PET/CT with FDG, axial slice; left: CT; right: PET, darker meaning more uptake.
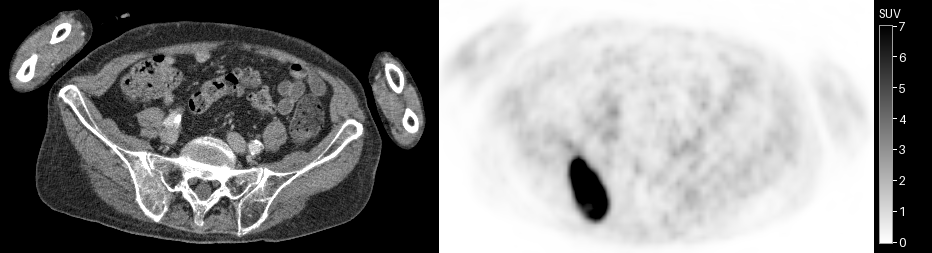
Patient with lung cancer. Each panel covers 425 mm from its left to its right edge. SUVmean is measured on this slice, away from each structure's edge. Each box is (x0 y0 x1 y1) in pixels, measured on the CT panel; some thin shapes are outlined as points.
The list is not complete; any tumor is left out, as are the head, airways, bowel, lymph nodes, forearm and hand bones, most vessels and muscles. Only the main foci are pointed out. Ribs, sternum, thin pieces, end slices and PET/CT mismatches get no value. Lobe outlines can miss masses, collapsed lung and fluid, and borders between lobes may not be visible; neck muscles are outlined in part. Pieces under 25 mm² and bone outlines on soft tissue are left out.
Pelvic level.
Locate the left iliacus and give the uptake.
Outline 333,128 335,133 331,142 317,158 289,169 273,167 273,163 288,154 311,150; SUVmean about 1.1.
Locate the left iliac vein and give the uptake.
At (227 131 246 153); SUVmean about 1.5.
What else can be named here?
Left ilium: outline 348,119 360,123 360,135 348,142 337,155 291,179 275,194 263,221 238,235 239,203 258,186 264,171 290,173 306,167 325,152; SUVmean about 1.3
Right gluteus maximus: outline 88,170 95,171 120,188 135,203 137,215 128,215 107,201 91,186 85,173; SUVmean about 0.7
Right iliac artery: (164 110 180 126)
Left gluteus medius: outline 352,145 357,145 357,159 343,178 326,189 276,204 279,194 291,183 334,162; SUVmean about 1.1
Right gluteus medius: outline 64,113 77,120 127,171 129,189 119,186 82,158 65,129; SUVmean about 1.2
Right deep back muscles: (167 200 190 227); SUVmean about 1.0
Left iliac artery: (248 140 261 153)
Right ilium: outline 67,85 77,88 93,121 108,139 124,150 146,153 147,166 166,203 166,210 158,221 148,216 136,199 136,187 127,163 91,132 59,95; SUVmean about 1.4 outside the focus
Right iliopsoas: (90 107 164 149); SUVmean about 1.6
Sacrum: (147 154 261 218); SUVmean about 1.1
Left gluteus maximus: (268 200 304 224); SUVmean about 0.8
Left psoas: (262 122 284 149); SUVmean about 1.0
Left deep back muscles: (205 207 234 232); SUVmean about 1.0
Vertebra: (194 136 234 158)
Right iliac vein: (161 127 177 142)
An area of increased uptake lies at the edge of the right ilium, covering (129 155 170 221); peak over SUV 7, where the scale ends.